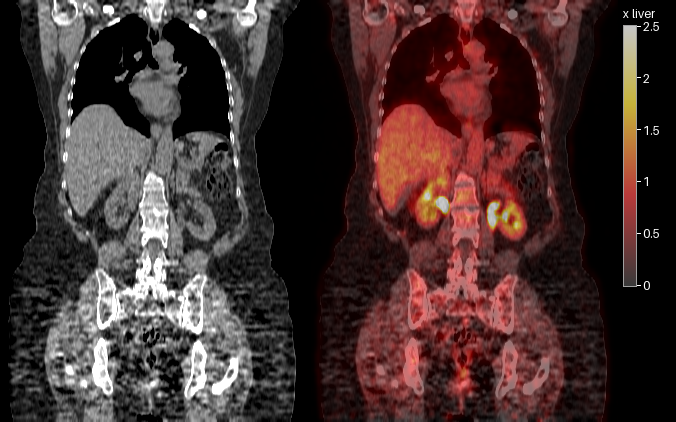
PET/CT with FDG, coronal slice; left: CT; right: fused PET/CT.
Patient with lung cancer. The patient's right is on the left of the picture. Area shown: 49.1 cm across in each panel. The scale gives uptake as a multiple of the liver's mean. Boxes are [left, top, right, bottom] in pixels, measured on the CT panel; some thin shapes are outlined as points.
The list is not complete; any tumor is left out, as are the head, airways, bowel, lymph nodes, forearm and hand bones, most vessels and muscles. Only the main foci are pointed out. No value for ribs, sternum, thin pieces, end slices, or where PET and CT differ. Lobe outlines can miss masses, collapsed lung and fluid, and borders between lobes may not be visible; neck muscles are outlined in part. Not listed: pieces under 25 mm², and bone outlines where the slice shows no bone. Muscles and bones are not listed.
The plane lies in the middle of the trunk.
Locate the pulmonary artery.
At [163, 63, 174, 71] and [134, 72, 151, 77].
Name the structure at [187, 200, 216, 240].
Left kidney, mean uptake 1.2 times the liver's.
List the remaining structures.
Left adrenal gland: [172, 181, 173, 190]
Left atrium: [136, 81, 170, 115]; mean uptake 0.7 times the liver's
Aorta: [155, 125, 173, 174] and [155, 41, 173, 55]; mean uptake 0.8 times the liver's
Right upper lobe: [75, 16, 146, 77]; mean uptake 0.2 times the liver's
Inferior vena cava: [138, 144, 144, 165]
Right kidney: [104, 178, 137, 227]; mean uptake 1.4 times the liver's
Right middle lobe: [107, 75, 113, 77]
Left lower lobe: [174, 84, 228, 137]; mean uptake 0.2 times the liver's
Spleen: [182, 131, 220, 168]; mean uptake 0.6 times the liver's
Liver: [67, 103, 148, 215]; mean uptake on this slice 1.0 times the whole liver's mean
Right lower lobe: [72, 75, 149, 137]; mean uptake 0.3 times the liver's
Left upper lobe: [163, 19, 225, 99]; mean uptake 0.2 times the liver's
Stomach: [176, 141, 183, 149]
Increased uptake in or close to the left kidney lies at [191, 209, 196, 221] and [204, 222, 206, 227]; highest among them: peak above 2.5 times the liver's mean, the top of the scale. On PET there is increased uptake at [113, 191, 118, 199] and [125, 197, 137, 212], in or next to the right kidney (highest among them: peak above 2.5 times the liver's mean, the top of the scale).
Further areas of uptake in the abdomen or pelvis: [177, 203, 187, 227]; peak above 2.5 times the liver's mean, the top of the scale.